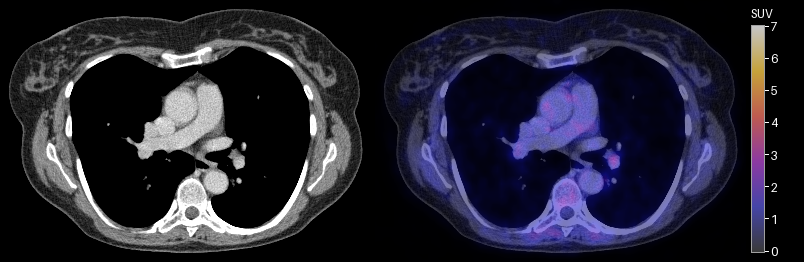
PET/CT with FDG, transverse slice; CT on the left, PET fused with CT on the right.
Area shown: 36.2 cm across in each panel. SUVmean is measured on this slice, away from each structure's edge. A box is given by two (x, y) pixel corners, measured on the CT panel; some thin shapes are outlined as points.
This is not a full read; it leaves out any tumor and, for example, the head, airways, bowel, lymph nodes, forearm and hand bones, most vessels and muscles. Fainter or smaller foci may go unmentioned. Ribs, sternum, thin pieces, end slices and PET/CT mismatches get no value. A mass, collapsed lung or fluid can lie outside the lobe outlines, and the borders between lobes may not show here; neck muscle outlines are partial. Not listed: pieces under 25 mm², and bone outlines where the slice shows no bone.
Chest.
Left lower lobe (211, 140)-(307, 226): SUVmean 0.5. Right lower lobe, (82, 150)-(193, 226), SUVmean 0.4. Right middle lobe (71, 69)-(150, 162): SUVmean 0.3. Left upper lobe, (201, 47)-(309, 156), SUVmean 0.3. The right upper lobe is at outline (119, 55) (130, 55) (162, 70) (191, 66) (196, 69) (160, 97) (160, 109) (151, 119) (134, 102) (124, 78) (112, 69) (87, 73) (96, 64), SUVmean 0.3. Aorta, (165, 90)-(195, 122) and (204, 170)-(227, 194), SUVmean 1.4. Pulmonary artery outline (202, 84) (212, 84) (220, 89) (223, 108) (216, 124) (182, 148) (147, 151) (144, 144) (148, 138) (172, 134) (193, 121) (197, 114) (196, 90) and (234, 156)-(244, 168): SUVmean 1.4. The left deep back muscles are at (196, 227)-(226, 242), SUVmean 1.4. Right deep back muscles: (159, 227)-(187, 240). The left scapula is at (309, 144)-(336, 189). Right scapula: (46, 144)-(75, 187). The sternum is at (169, 50)-(203, 67). The vertebrae (parts of two levels) are at outline (190, 178) (200, 181) (206, 192) (204, 211) (223, 231) (216, 231) (207, 223) (177, 223) (167, 231) (159, 231) (159, 227) (179, 210) (177, 189) and (187, 227)-(196, 236), SUVmean 1.8. Right ribs: (87, 57)-(109, 68) and (65, 83)-(72, 97) and (67, 117)-(72, 136) and outline (77, 160) (79, 160) (83, 169) (84, 179) (89, 187) (93, 203) (98, 207) (101, 214) (113, 226) (118, 228) (108, 225) (99, 216) (88, 199) (80, 180) and (145, 201)-(176, 233). The left ribs are at (270, 54)-(292, 66) and (304, 86)-(312, 99) and (310, 115)-(315, 136) and outline (305, 163) (300, 190) (275, 225) (255, 233) (230, 233) (208, 214) (209, 202) (214, 213) (231, 226) (256, 229) (270, 223) (293, 194).